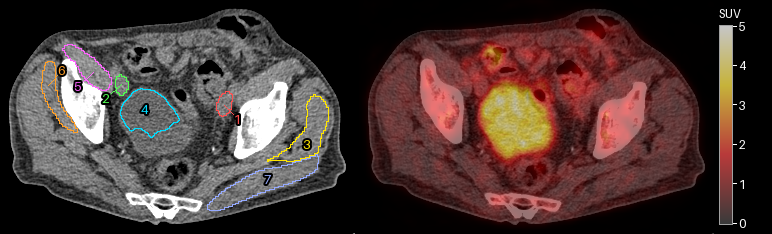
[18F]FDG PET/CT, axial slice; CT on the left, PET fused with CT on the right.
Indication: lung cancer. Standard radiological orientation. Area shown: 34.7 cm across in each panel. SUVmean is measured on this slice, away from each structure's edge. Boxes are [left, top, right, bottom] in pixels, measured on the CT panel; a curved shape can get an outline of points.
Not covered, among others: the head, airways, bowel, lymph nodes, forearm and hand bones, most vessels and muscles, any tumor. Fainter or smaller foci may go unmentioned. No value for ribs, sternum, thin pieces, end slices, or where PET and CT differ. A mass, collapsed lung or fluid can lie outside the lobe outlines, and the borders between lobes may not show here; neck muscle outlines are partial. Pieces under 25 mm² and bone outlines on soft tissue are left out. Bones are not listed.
The slice passes through the pelvis.
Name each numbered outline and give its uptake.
1: left external iliac vein, SUVmean 1.1
2: right iliac vein
3: left gluteus medius, SUVmean 0.6
4: urinary bladder, peak SUV 4.8 in this picture
5: right iliopsoas, SUVmean 0.8
6: right gluteus minimus, SUVmean 0.7
7: left gluteus maximus, SUVmean 0.6
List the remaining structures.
Left external iliac or femoral artery: [229, 79, 241, 93]
Right external iliac artery: [110, 65, 118, 76]
Right gluteus maximus: outline 25,134 57,145 89,165 118,188 124,203 116,206 91,190 67,183 36,167; SUVmean 0.5
Right gluteus medius: [19, 71, 57, 140]; SUVmean 0.7
Left gluteus minimus: outline 298,87 306,91 300,124 280,149 266,153 289,118 293,93; SUVmean 0.6
Left iliopsoas: [238, 62, 295, 98]; SUVmean 0.8
On PET there is increased uptake at [126, 95, 146, 114], [138, 110, 157, 133] and [151, 91, 163, 118], in or next to the urinary bladder (brightest of these: peak SUV 4.8 in this picture).
There is increased uptake at [172, 132, 181, 140] (peak SUV 4.3 in this picture).